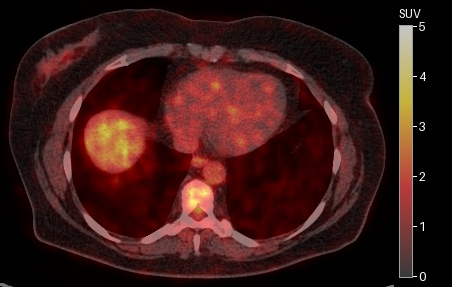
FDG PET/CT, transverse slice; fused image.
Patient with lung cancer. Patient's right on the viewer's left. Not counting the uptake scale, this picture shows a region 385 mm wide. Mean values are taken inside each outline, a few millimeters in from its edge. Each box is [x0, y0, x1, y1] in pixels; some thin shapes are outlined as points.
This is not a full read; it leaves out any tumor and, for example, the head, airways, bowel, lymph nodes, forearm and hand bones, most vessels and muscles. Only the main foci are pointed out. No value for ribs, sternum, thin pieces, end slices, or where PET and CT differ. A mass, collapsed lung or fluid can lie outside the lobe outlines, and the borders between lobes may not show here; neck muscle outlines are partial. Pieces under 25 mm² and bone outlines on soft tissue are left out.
Lower chest and upper abdomen.
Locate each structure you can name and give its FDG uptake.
Outlined structures:
Liver: [85, 111, 141, 170]; mean SUV 2.8
Lower lobe of the left lung: [227, 114, 332, 238]; mean SUV 0.7
Lower lobe of the right lung: [71, 120, 189, 236]; mean SUV 0.7
Middle lobe of the right lung: [78, 59, 169, 121]; mean SUV 0.5
Upper lobe of the left lung: [299, 84, 329, 124]
Heart muscle: outline 258,76 280,80 288,97 286,112 280,126 263,144 243,153 228,152 210,135 208,124 228,97; mean SUV 1.4
Right atrium: [164, 93, 204, 142]; mean SUV 1.4
Left ventricle: [216, 82, 280, 143]; mean SUV 1.4
Right ventricle: [182, 69, 256, 120]; mean SUV 1.4
Aorta: [202, 160, 226, 183]; mean SUV 2.0
IVC: [173, 137, 197, 152]
Left paraspinal muscles: [202, 231, 246, 256]; mean SUV 0.7
Right paraspinal muscles: [148, 231, 192, 253]; mean SUV 0.8
Sternum: [207, 55, 215, 60]
Vertebrae (parts of two levels): [168, 180, 226, 236] and [195, 234, 198, 249]; mean SUV 2.3
Right ribs: [105, 56, 127, 69] and [70, 97, 80, 121] and [64, 153, 70, 181] and [85, 214, 120, 241] and [144, 225, 168, 242]
Left ribs: [285, 64, 303, 78] and [325, 102, 335, 123] and [333, 150, 338, 173] and [285, 204, 323, 240] and [223, 221, 255, 246]